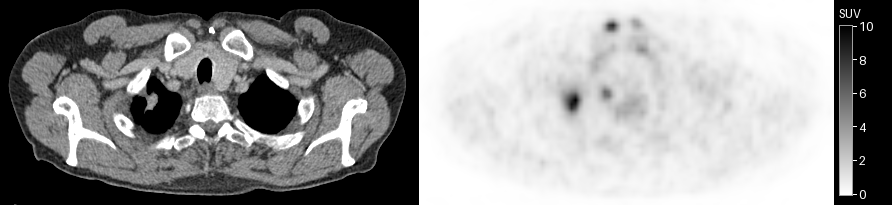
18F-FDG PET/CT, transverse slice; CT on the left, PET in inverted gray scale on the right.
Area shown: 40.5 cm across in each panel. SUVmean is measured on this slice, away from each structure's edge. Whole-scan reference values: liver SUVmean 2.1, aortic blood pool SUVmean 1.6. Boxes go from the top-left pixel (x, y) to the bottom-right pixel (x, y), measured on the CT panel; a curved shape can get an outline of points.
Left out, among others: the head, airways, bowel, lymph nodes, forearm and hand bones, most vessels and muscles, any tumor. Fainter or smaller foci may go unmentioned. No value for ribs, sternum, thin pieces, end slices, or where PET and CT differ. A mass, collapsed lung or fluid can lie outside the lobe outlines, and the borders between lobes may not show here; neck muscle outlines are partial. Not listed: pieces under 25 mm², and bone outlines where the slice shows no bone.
Lower neck and top of the chest.
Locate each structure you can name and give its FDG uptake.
Left upper lobe, (239, 75) to (295, 133), SUVmean 1.1, below the liver. Right upper lobe: (131, 92) to (179, 133). Left thyroid lobe (210, 45) to (236, 88): SUVmean 1.2, below the liver. Right thyroid lobe, (180, 45) to (209, 77), SUVmean 1.4, below the liver. Left deep back muscles, (217, 142) to (250, 168), SUVmean 0.9. The right deep back muscles are at (174, 142) to (207, 168), SUVmean 0.9. Left clavicle (222, 30) to (253, 59): SUVmean 1.5. Right clavicle, (163, 32) to (189, 60), SUVmean 1.5. Left scapula outline (357, 98) (366, 101) (366, 109) (351, 120) (349, 153) (353, 163) (342, 163) (342, 144) (337, 139) (319, 143) (308, 156) (304, 155) (314, 140) (336, 127) (346, 102): SUVmean 1.1. Right scapula outline (63, 95) (75, 102) (83, 124) (111, 144) (93, 138) (80, 139) (74, 165) (67, 162) (68, 120) (53, 108) (56, 98): SUVmean 1.1. Vertebrae (parts of two levels), (191, 96) to (230, 121) and (220, 124) to (250, 147) and (191, 127) to (203, 135) and (195, 134) to (202, 138) and (174, 136) to (193, 149), SUVmean 2.8. Right ribs at (128, 69) to (149, 93) and (114, 114) to (133, 136) and (159, 137) to (174, 147). The left ribs are at (267, 69) to (287, 88) and (299, 99) to (313, 122) and outline (231, 117) (260, 134) (281, 137) (293, 136) (299, 132) (301, 138) (292, 145) (276, 148) (262, 138) (252, 140) (236, 126).
Focal uptake in the right lung field, in or next to the right upper lobe, at (141, 85) to (163, 116): peak above SUV 10, the top of the scale. Focal uptake in the lower neck or upper chest, right of the midline, next to the right clavicle, at (185, 19) to (200, 32): peak SUV 8.3 in this picture. Focal uptake in the lower neck or upper chest, right of the midline, next to the right upper lobe and the spine, at (181, 85) to (193, 101): peak SUV 5.8 in this picture. A focus of increased uptake lies in the lower neck or upper chest, near the midline, next to the left thyroid lobe and the left clavicle, at (216, 43) to (229, 55); peak SUV 4.5 in this picture. A focus of increased uptake lies in the lower neck or upper chest, near the midline, at (213, 19) to (222, 28); peak SUV 3.7 in this picture. A focus of increased uptake lies in the lower neck or upper chest, right of the midline, next to the right clavicle and the right thyroid lobe, at (174, 54) to (183, 69); peak SUV 3.2 in this picture.